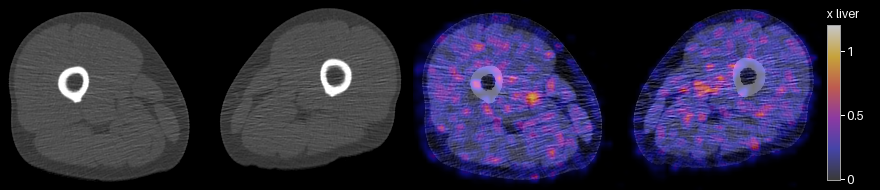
PET/CT with FDG, axial view (bone window); left: CT; right: fused PET/CT.
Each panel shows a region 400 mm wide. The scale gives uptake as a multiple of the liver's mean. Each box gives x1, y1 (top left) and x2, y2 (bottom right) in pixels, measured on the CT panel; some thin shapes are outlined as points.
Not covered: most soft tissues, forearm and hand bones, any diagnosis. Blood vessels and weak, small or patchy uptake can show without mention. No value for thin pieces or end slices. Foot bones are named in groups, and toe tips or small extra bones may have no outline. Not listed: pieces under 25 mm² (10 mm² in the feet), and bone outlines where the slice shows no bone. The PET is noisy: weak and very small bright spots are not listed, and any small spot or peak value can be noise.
The slice passes through the thighs.
| Structure | Location | Uptake |
|---|---|---|
| left femur | x1=319 y1=57 x2=352 y2=97 | mean uptake 0.1 times the liver's |
| right femur | x1=57 y1=65 x2=89 y2=103 | mean uptake 0.2 times the liver's |